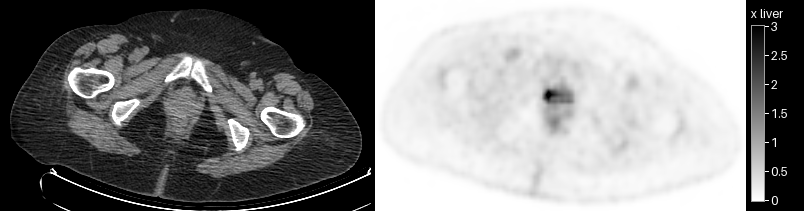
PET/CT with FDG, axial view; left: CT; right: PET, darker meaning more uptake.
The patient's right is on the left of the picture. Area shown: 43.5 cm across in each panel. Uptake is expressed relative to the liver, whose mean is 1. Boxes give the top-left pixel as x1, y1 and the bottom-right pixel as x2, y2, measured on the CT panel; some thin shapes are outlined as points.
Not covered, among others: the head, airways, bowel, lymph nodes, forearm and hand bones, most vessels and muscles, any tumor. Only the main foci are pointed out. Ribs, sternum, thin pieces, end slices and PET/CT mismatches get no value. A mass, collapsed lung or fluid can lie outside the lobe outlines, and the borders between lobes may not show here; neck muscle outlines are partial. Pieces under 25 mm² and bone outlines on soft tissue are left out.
Pelvic level.
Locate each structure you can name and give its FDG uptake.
Structures:
Left gluteus maximus: x1=199 y1=145 x2=289 y2=176; about 0.3 x liver
Right gluteus maximus: x1=67 y1=104 x2=136 y2=154; about 0.3 x liver
Left iliopsoas muscle: x1=263 y1=92 x2=277 y2=105
Right iliopsoas muscle: x1=106 y1=55 x2=123 y2=72; about 0.4 x liver
Left ischium: x1=228 y1=119 x2=249 y2=150; about 0.4 x liver
Left pubis: x1=191 y1=60 x2=211 y2=95; about 0.5 x liver
Right ischium: x1=112 y1=99 x2=138 y2=124; about 0.5 x liver
Right pubis: x1=165 y1=57 x2=191 y2=82
Left femur: x1=261 y1=106 x2=303 y2=137; about 0.2 x liver
Right femur: x1=68 y1=68 x2=114 y2=98; about 0.3 x liver
There is increased uptake at x1=169 y1=90 x2=183 y2=101 (peak above the display maximum of 3 x liver).